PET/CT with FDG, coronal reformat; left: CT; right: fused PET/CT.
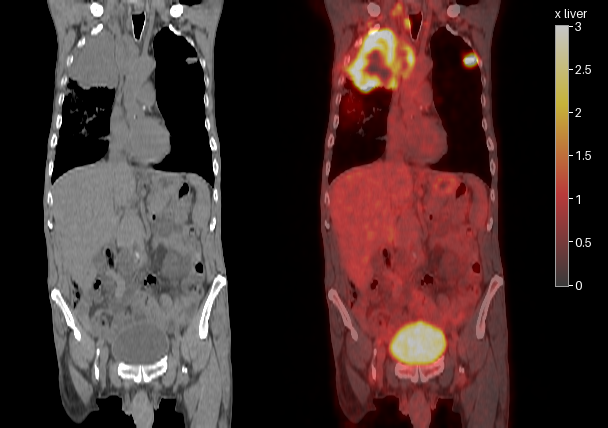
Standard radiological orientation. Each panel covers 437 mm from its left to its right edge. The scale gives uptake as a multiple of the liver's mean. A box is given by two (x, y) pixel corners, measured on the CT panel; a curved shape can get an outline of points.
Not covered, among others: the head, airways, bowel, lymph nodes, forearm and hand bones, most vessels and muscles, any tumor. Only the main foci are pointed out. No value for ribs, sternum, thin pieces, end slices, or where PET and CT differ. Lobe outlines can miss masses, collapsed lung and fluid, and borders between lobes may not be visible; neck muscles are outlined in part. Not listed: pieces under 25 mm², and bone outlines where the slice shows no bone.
The plane lies in the middle of the trunk.
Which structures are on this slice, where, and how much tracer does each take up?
The urinary bladder is at (112, 325)-(167, 365), peak above 3 times the liver's mean, the top of the scale. Gallbladder, (92, 253)-(104, 274), mean uptake 0.7 times the liver's. The liver is at (53, 162)-(139, 290) and (144, 169)-(149, 174), here 1.0 times the whole liver's mean. Left lower lobe (155, 125)-(213, 186): mean uptake 0.2 times the liver's. Right lower lobe, (52, 141)-(107, 180), mean uptake 0.2 times the liver's. The left upper lobe is at (153, 28)-(204, 140), mean uptake 0.2 times the liver's. Pancreas, (119, 209)-(137, 233) and (148, 194)-(167, 211), mean uptake 0.8 times the liver's. Spleen, (191, 175)-(209, 227), mean uptake 0.7 times the liver's. Stomach (150, 172)-(182, 196): mean uptake 1.0 times the liver's. The left thyroid lobe is at (146, 3)-(148, 15). Myocardium at outline (149, 116) (152, 119) (159, 119) (171, 134) (172, 146) (169, 155) (166, 158) (162, 158) (161, 161) (142, 161) (132, 152) (133, 134) (136, 149) (139, 153) (143, 153) (144, 156) (150, 156) (151, 159) (154, 159) (155, 156) (161, 156) (167, 149) (166, 134) (156, 124) (150, 124) (147, 121). Right atrium (108, 106)-(131, 152): mean uptake 0.8 times the liver's. Left ventricle (133, 119)-(167, 158): mean uptake 0.8 times the liver's. Aorta (122, 56)-(155, 121): mean uptake 0.9 times the liver's. The left external iliac or femoral artery is at (175, 331)-(181, 340). Left femoral artery: (183, 369)-(187, 377). Right femoral artery: (92, 359)-(97, 380). The right external iliac or femoral artery is at (97, 341)-(102, 355). Left external iliac or femoral vein: (172, 341)-(178, 361). Right external iliac or femoral vein at (100, 347)-(107, 377). The inferior vena cava is at (109, 150)-(126, 168), mean uptake 0.8 times the liver's. Pulmonary artery, (136, 84)-(154, 105), mean uptake 0.8 times the liver's. The left gluteus medius is at (219, 300)-(224, 330). Left gluteus minimus, (211, 303)-(219, 336), mean uptake 0.3 times the liver's. Right gluteus minimus at (59, 312)-(63, 327). Left iliopsoas, (182, 303)-(207, 371), mean uptake 0.4 times the liver's. Right iliopsoas, (71, 312)-(94, 368), mean uptake 0.4 times the liver's. Left ilium, outline (217, 275) (221, 275) (225, 283) (222, 284) (211, 303) (207, 319) (207, 333) (205, 336) (200, 336) (199, 328) (203, 309) (209, 299) (212, 284), mean uptake 0.6 times the liver's. The left pubic bone is at (141, 359)-(166, 380), mean uptake 0.8 times the liver's. The right ilium is at outline (52, 291) (58, 291) (61, 299) (69, 309) (74, 327) (79, 331) (79, 340) (77, 340) (73, 328) (67, 324) (64, 312) (52, 299), mean uptake 0.6 times the liver's. The right pubic bone is at (118, 362)-(140, 383), mean uptake 0.8 times the liver's. Left clavicle: (171, 3)-(181, 15). Right clavicle: (91, 3)-(101, 15). The right ribs are at (91, 25)-(101, 33) and (78, 37)-(83, 46) and (67, 56)-(71, 65) and (61, 78)-(66, 83) and (59, 94)-(63, 105) and (56, 116)-(61, 127) and (51, 134)-(55, 146) and (49, 162)-(52, 174) and (48, 194)-(52, 205). Left ribs: (170, 25)-(179, 33) and (187, 37)-(193, 46) and (200, 59)-(204, 68) and (204, 78)-(208, 86) and (203, 97)-(208, 105) and (205, 119)-(209, 130) and (209, 137)-(216, 149) and (213, 162)-(216, 174) and (214, 191)-(216, 199) and (211, 219)-(215, 230).
An area of increased uptake lies in the chest, right of the midline, covering (67, 28)-(137, 93); peak above 3 times the liver's mean, the top of the scale. There is a focus of increased uptake in the left lung field, in or next to the left upper lobe (peak above 3 times the liver's mean, the top of the scale), at (186, 53)-(200, 68). A focus of increased uptake lies in the chest, near the midline, at (127, 19)-(134, 27); peak uptake 2.3 times the liver's mean. There is a focus of increased uptake in the lower neck, right of the midline (peak uptake 1.8 times the liver's mean), at (116, 3)-(124, 15). A focus of increased uptake lies in the lower neck or upper chest, right of the midline, at (91, 22)-(93, 24); peak uptake 1.5 times the liver's mean.